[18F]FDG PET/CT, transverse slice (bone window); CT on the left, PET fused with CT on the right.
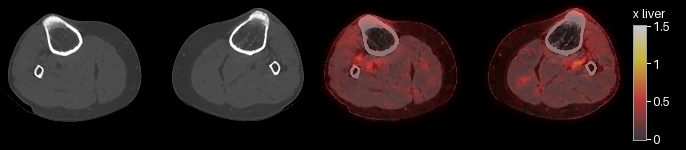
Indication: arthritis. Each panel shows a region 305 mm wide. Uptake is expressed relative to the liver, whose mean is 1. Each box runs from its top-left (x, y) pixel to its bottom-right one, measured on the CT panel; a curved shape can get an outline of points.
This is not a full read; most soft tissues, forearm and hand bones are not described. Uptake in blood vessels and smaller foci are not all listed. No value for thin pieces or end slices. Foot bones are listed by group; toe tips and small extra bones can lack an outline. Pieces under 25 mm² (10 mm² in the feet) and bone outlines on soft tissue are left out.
The slice passes through the lower legs.
Outlined structures:
- Left fibula: (271, 61) to (280, 74)
- Right fibula: (34, 64) to (42, 77)
- Left tibia: (229, 9) to (270, 55); mean uptake 0.1 times the liver's
- Right tibia: (42, 13) to (82, 55); mean uptake 0.1 times the liver's